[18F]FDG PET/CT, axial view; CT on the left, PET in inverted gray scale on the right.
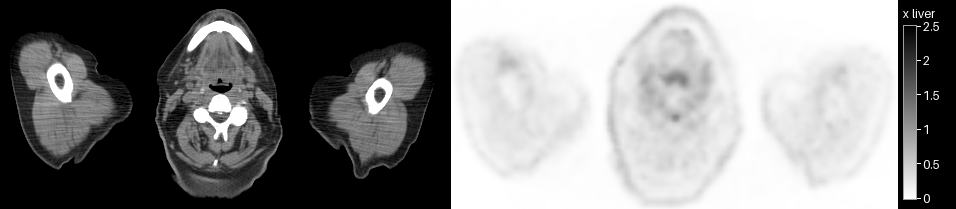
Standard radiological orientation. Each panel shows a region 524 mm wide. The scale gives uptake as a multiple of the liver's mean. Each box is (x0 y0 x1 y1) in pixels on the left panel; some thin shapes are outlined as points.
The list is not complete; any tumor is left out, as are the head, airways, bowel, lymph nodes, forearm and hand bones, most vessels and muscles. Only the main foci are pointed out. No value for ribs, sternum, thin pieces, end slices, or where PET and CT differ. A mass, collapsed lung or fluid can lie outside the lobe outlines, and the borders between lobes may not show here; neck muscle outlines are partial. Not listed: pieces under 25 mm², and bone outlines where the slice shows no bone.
Level of the middle cervical spine.
| Structure | Location | Uptake |
|---|---|---|
| left humerus | (366 79 391 113) | mean uptake 0.2 times the liver's |
| right humerus | (48 64 72 101) | mean uptake 0.2 times the liver's |
| cervical vertebrae (parts of two levels) | (211 95 228 110) and (209 105 213 110) and (225 106 230 111) and (229 107 245 124) and (194 109 223 127) and (214 119 233 139) | - |